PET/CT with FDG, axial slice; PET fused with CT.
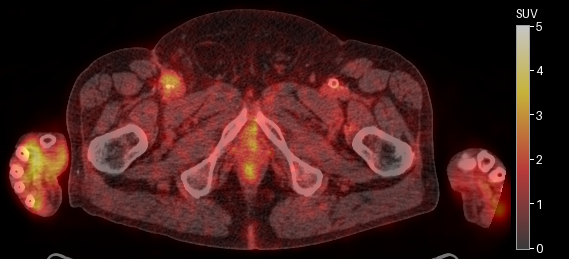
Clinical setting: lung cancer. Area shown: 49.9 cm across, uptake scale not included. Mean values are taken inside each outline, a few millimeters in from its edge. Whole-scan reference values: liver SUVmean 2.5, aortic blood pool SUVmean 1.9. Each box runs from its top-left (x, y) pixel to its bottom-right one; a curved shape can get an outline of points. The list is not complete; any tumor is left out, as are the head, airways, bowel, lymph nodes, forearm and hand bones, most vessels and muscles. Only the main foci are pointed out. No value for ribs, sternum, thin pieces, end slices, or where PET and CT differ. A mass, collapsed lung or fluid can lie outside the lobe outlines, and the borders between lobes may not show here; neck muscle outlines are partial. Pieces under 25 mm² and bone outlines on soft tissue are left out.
Pelvis.
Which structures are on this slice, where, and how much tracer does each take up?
[{"structure": "left gluteus maximus", "location": "(273, 178) to (421, 236)", "uptake": "SUVmean 0.6"}, {"structure": "right gluteus maximus", "location": "(83, 175) to (227, 234)", "uptake": "SUVmean 0.7"}, {"structure": "left iliopsoas", "location": "(348, 101) to (369, 125)", "uptake": "SUVmean 1.0"}, {"structure": "right iliopsoas", "location": "(131, 100) to (156, 126)", "uptake": "SUVmean 1.0"}, {"structure": "left ischium and pubic bone", "location": "outline (257, 107) (276, 124) (293, 156) (321, 172) (321, 182) (309, 196) (294, 189) (287, 161) (256, 120)", "uptake": "SUVmean 1.2"}, {"structure": "right ischium and pubic bone", "location": "outline (243, 107) (246, 107) (246, 120) (216, 158) (209, 191) (194, 197) (183, 185) (182, 173) (210, 156) (225, 127)", "uptake": "SUVmean 1.0"}, {"structure": "left femur", "location": "(352, 126) to (413, 176)", "uptake": "SUVmean 0.6"}, {"structure": "right femur", "location": "(88, 124) to (147, 173)", "uptake": "SUVmean 0.6"}]